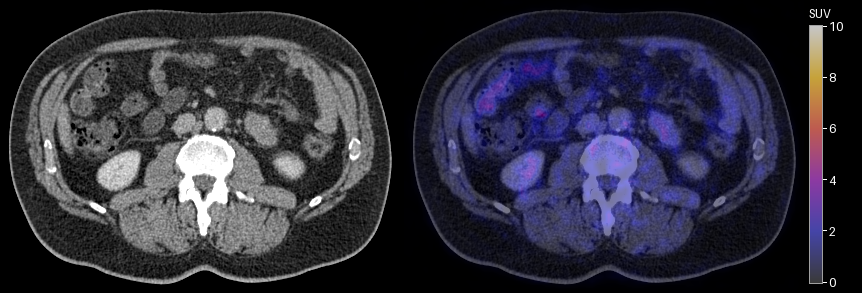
18F-FDG PET/CT, axial view; left: CT; right: fused PET/CT.
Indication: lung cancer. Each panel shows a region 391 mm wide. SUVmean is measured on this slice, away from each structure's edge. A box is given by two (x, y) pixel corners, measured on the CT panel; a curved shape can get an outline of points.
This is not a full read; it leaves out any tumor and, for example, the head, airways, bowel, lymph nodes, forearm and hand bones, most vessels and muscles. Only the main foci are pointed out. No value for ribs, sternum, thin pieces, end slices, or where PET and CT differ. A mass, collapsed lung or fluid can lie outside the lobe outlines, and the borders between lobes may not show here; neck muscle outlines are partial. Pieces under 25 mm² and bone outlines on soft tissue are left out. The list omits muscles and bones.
The slice passes through the abdomen.
Left kidney: (274, 156)-(303, 178). The right kidney is at (97, 151)-(140, 190), SUVmean 2.0. Liver: (57, 105)-(72, 153). The aorta is at (204, 106)-(226, 130), SUVmean 1.6. Inferior vena cava, (173, 113)-(195, 133), SUVmean 1.8.